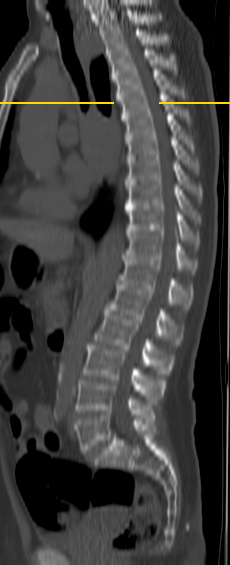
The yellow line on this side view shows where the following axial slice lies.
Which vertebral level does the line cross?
The slice is at T5.
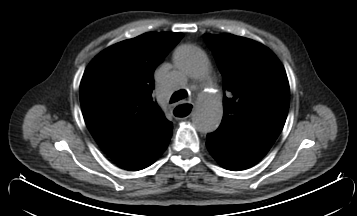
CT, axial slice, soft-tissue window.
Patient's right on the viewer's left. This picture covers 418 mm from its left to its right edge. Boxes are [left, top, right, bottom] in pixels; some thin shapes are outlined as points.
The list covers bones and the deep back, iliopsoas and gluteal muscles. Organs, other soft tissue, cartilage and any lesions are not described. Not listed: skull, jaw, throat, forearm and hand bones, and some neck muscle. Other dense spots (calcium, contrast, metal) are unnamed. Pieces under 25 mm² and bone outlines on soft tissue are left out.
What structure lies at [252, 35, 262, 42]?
Left 3rd rib.
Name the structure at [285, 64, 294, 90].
Left 4th rib.
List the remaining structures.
Right 6th rib: outline 91,146 108,163 126,172 141,171 170,154 152,174 123,178 104,168 92,153
Right 3rd rib: [109, 37, 120, 44]
Left 5th rib: [283, 115, 292, 139]
Right 4th rib: [74, 67, 83, 88]
T5 vertebra: [174, 123, 198, 152] and [171, 157, 199, 170]
Right 5th rib: [75, 108, 84, 128]
Right scapula: outline 62,140 66,142 75,159 81,165 106,175 122,188 116,189 113,182 108,178 90,172 80,166 67,150 57,149 55,143
Sternum: [172, 24, 197, 32]
Left deep back muscles: [190, 166, 215, 184]
Right deep back muscles: [156, 166, 182, 184]
Left scapula: outline 305,139 312,141 313,144 309,147 301,148 294,159 286,166 264,177 255,187 251,186 263,176 289,162
Left 6th rib: outline 272,153 274,153 273,157 268,164 250,177 225,176 212,167 232,172 245,171 258,165